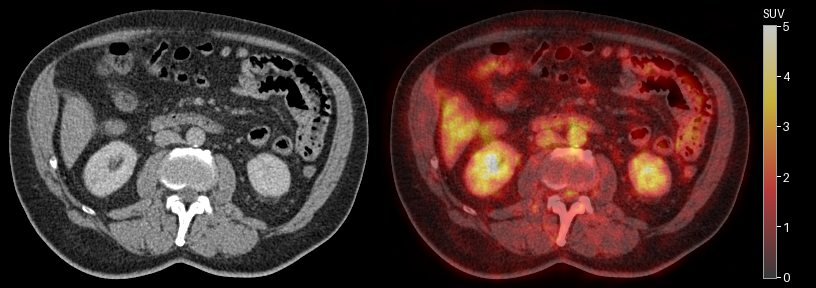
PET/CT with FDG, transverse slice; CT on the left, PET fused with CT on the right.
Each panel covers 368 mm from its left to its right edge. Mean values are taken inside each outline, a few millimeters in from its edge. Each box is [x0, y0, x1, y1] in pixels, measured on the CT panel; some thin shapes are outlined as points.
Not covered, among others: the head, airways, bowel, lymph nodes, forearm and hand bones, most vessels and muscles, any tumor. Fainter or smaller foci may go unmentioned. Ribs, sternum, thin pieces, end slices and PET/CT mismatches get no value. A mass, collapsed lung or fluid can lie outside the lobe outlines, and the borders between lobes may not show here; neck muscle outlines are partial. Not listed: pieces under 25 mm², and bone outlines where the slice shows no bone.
Abdominal level.
| Structure | Location | Uptake |
|---|---|---|
| left kidney | [247, 153, 289, 195] | SUVmean 3.1 |
| right kidney | [83, 141, 136, 195] | SUVmean 3.2 |
| liver | [60, 98, 93, 166] | SUVmean 2.8 |
| aorta | [185, 127, 204, 146] | SUVmean 3.1 |
| inferior vena cava | [154, 130, 179, 144] | SUVmean 2.5 |
| left deep back muscles | [191, 212, 255, 254] | SUVmean 1.1 |
| right deep back muscles | [113, 212, 175, 251] | SUVmean 1.1 |
| left psoas | [217, 156, 233, 200] | SUVmean 1.1 |
| right psoas | [137, 155, 158, 197] | SUVmean 1.0 |
| vertebrae (parts of two levels) | [170, 149, 210, 163] and [165, 195, 178, 208] and [199, 196, 212, 212] and outline 177,201 183,205 185,213 190,211 194,202 199,202 203,207 203,211 196,212 190,218 181,245 176,243 180,226 179,215 171,209 171,205 | - |
| right rib | [82, 205, 93, 212] | - |
Increased uptake in or close to the right kidney lies at [104, 154, 116, 172]; peak above SUV 5, the top of the scale.